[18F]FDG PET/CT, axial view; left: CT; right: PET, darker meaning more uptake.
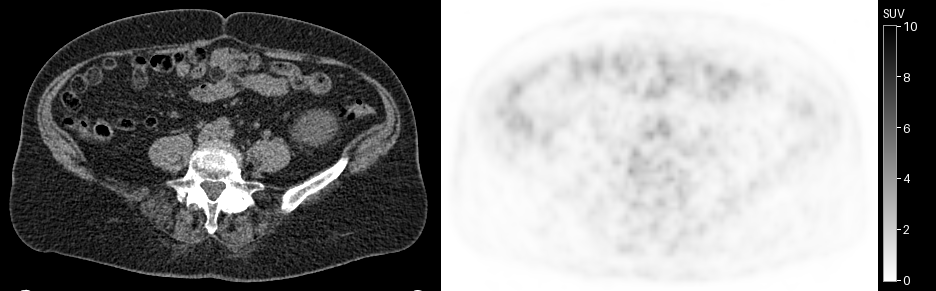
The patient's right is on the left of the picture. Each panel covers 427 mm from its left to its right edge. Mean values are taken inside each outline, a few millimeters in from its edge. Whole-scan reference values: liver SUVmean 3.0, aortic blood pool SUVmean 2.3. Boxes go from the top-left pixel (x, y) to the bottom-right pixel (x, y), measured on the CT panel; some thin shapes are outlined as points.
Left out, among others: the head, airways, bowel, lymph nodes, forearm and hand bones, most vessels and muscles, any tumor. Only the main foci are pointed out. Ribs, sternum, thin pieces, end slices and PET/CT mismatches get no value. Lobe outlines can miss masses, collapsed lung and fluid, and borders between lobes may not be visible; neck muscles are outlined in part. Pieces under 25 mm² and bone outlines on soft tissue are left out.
Lower abdomen, at the iliac crests.
Structures:
Left common iliac artery: (224, 128) to (234, 138)
Right common iliac artery: (215, 117) to (229, 128)
Left common iliac vein: (213, 130) to (224, 138)
Right common iliac vein: (198, 124) to (214, 144)
Left deep back muscles: (221, 210) to (275, 246); SUVmean 0.9
Right deep back muscles: (142, 197) to (203, 241); SUVmean 0.8
Left gluteus medius: (327, 188) to (335, 195)
Left psoas: (250, 140) to (287, 170); SUVmean 1.0
Right psoas: (151, 134) to (192, 170); SUVmean 1.0
Left ilium: outline (341, 157) (347, 157) (346, 166) (335, 178) (308, 193) (289, 212) (281, 209) (282, 196) (290, 188) (323, 173); SUVmean 1.0
Vertebra: (169, 150) to (263, 232); SUVmean 1.6